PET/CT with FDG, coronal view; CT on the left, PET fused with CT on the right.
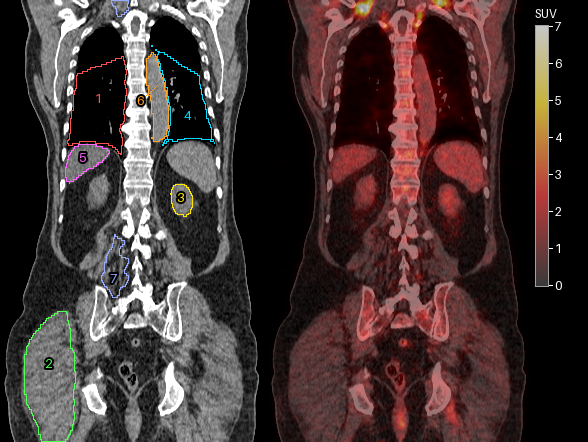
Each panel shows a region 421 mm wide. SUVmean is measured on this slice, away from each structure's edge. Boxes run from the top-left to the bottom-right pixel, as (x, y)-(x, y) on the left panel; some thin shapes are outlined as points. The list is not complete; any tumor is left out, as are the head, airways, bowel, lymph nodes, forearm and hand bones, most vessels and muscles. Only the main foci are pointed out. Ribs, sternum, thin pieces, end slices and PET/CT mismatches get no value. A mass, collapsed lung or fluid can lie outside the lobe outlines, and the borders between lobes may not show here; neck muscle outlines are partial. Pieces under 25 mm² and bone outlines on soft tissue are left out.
The plane lies in the back part of the trunk.
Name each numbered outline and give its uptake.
1: right lower lobe, SUVmean about 0.5, well below the liver
2: right gluteus maximus, SUVmean about 0.6
3: left kidney, SUVmean about 2.1, above the liver
4: left lower lobe, SUVmean about 0.6, well below the liver
5: liver, SUVmean about 1.8
6: aorta, SUVmean about 1.6, similar to the liver
7: right deep back muscles, SUVmean about 0.6
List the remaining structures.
Right kidney: (87, 174)-(109, 207); SUVmean about 1.7, similar to the liver
Left upper lobe: (150, 17)-(199, 72); SUVmean about 0.4, well below the liver
Right upper lobe: (76, 26)-(122, 74); SUVmean about 0.5, well below the liver
Spleen: (167, 140)-(215, 192); SUVmean about 1.9, similar to the liver
Left deep back muscles: (146, 255)-(166, 284) and (139, 0)-(152, 8); SUVmean about 0.8
Left gluteus maximus: (196, 328)-(239, 441); SUVmean about 0.7
Left gluteus medius: (181, 288)-(211, 349); SUVmean about 0.8
Right gluteus medius: (75, 288)-(93, 327); SUVmean about 0.8
Right psoas: (118, 199)-(121, 209)
Left ilium: (167, 281)-(186, 340); SUVmean about 1.6
Left hip bone: (158, 361)-(182, 415); SUVmean about 1.3
Right ilium: (89, 285)-(106, 340); SUVmean about 1.8
Right ischium: (82, 382)-(105, 415); SUVmean about 1.0
Right hip bone: (95, 369)-(101, 379)
Sacrum: (123, 300)-(167, 336) and (103, 305)-(125, 336); SUVmean about 1.5
Right clavicle: (69, 0)-(87, 6)
Left humerus: (211, 0)-(228, 6)
Right humerus: (53, 0)-(61, 5)
Left scapula: outline (187, 0) (210, 0) (214, 6) (222, 7) (222, 14) (216, 21) (216, 36) (222, 54) (222, 98) (219, 102) (216, 94) (220, 87) (222, 66) (214, 34) (205, 18) (188, 12); SUVmean about 1.3
Right scapula: outline (65, 6) (70, 7) (75, 19) (83, 19) (83, 21) (74, 29) (67, 31) (59, 43) (55, 79) (55, 96) (58, 106) (55, 106) (54, 79) (56, 69) (54, 62) (62, 23) (59, 11); SUVmean about 1.1
Vertebrae (parts of 18 levels): (131, 0)-(136, 6) and (149, 2)-(157, 10) and (123, 9)-(145, 20) and (137, 19)-(145, 36) and (123, 21)-(133, 36) and (126, 37)-(145, 53) and (126, 52)-(144, 66) and (127, 67)-(144, 81) and (127, 81)-(145, 96) and (127, 96)-(147, 111) and (130, 112)-(149, 126) and (129, 127)-(150, 143) and (125, 144)-(148, 162) and (124, 163)-(150, 183) and (124, 184)-(152, 203) and (121, 208)-(133, 237) and (139, 208)-(149, 237) and (122, 225)-(126, 237) and (145, 225)-(150, 237) and (154, 230)-(164, 239) and (131, 234)-(147, 254) and (146, 247)-(150, 257) and (132, 257)-(141, 269) and outline (135, 273) (137, 273) (138, 280) (142, 287) (145, 287) (148, 283) (149, 285) (147, 287) (147, 293) (145, 295) (138, 284) (132, 284) (132, 279) (134, 278) and outline (150, 285) (152, 285) (152, 293) (147, 298) (147, 301) (143, 302) (135, 295) (133, 299) (126, 304) (123, 304) (121, 301) (121, 298) (125, 298) (131, 294) (134, 288) (145, 296) (148, 293) (148, 287); SUVmean about 2.2
Right ribs: (113, 22)-(118, 27) and (81, 28)-(89, 38) and (122, 34)-(125, 42) and (73, 47)-(78, 53) and (70, 60)-(74, 68) and (68, 73)-(72, 81) and (67, 86)-(72, 96) and (67, 103)-(70, 113) and (64, 124)-(67, 134) and (62, 148)-(65, 160) and (60, 180)-(63, 192) and (59, 215)-(61, 222)
Left ribs: outline (162, 6) (169, 6) (173, 7) (174, 9) (177, 9) (184, 17) (184, 20) (177, 14) (173, 14) (172, 12) (165, 10) (164, 8) (162, 8) and (148, 21)-(153, 25) and (193, 28)-(199, 36) and (146, 34)-(149, 40) and (200, 43)-(205, 50) and (202, 56)-(206, 63) and (204, 71)-(209, 80) and (205, 88)-(210, 98) and (207, 107)-(213, 117) and (214, 129)-(218, 139) and (216, 157)-(219, 168) and (217, 187)-(221, 198) and (218, 225)-(221, 231)
There is a focus of increased uptake in the lower neck, right of the midline, next to the right clavicle (peak over SUV 7, where the scale ends), at (86, 0)-(106, 18). Focal uptake in the lower neck, left of the midline, next to a left rib, at (164, 0)-(183, 8): peak SUV 6.8 in this picture. There is a focus of increased uptake in the lower neck or upper chest, left of the midline, next to the spine and the left upper lobe (peak SUV 4.9 in this picture), at (145, 11)-(156, 33). Focal uptake in the lower neck or upper chest, right of the midline, next to the right deep back muscles and a right rib, at (114, 15)-(122, 29): peak SUV 3.5 in this picture.